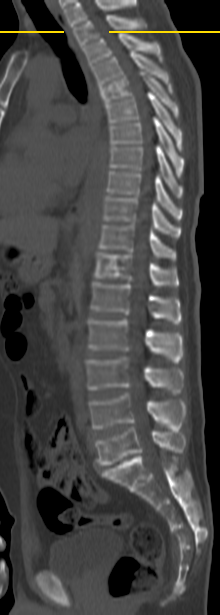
The yellow line on this side view shows where the following axial slice lies.
The slice is at T2.
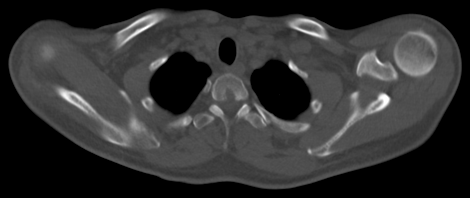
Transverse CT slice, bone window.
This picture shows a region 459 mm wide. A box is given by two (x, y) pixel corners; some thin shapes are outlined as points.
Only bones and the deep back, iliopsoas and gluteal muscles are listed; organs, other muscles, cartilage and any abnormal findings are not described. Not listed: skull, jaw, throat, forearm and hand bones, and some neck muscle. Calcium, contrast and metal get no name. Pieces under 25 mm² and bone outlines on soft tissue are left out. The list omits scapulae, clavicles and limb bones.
| Structure | Location |
|---|---|
| T2 vertebra | (212, 74)-(248, 99) and (210, 106)-(229, 138) |
| part of T3 | (238, 105)-(264, 127) and (193, 114)-(212, 127) and (212, 105)-(221, 112) |
| left 1st rib | (289, 62)-(307, 78) |
| left 2nd rib | (310, 100)-(321, 113) |
| left 3rd rib | outline (252, 101) (276, 119) (309, 125) (300, 132) (288, 132) (274, 122) (266, 122) |
| right 1st rib | (150, 56)-(168, 72) |
| right 2nd rib | (142, 97)-(152, 110) and (205, 82)-(210, 90) |
| right 3rd rib | (172, 116)-(195, 127) |
| left deep back muscles | (233, 123)-(268, 155) |
| right deep back muscles | (192, 122)-(223, 150) |